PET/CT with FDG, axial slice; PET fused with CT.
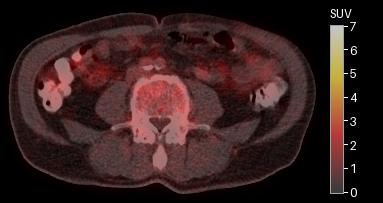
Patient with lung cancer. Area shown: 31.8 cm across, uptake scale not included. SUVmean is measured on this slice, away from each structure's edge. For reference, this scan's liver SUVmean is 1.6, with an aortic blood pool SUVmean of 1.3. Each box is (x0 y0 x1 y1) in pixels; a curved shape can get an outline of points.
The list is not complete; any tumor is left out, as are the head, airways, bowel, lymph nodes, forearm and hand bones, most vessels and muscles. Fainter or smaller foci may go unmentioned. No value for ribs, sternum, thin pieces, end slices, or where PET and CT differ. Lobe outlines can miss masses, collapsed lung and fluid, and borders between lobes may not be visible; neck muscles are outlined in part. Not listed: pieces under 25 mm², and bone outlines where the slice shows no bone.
Abdominal level.
Left common iliac artery: (154 58 165 69). Right common iliac artery at (140 57 153 69). The IVC is at (127 67 143 77). Left paraspinal muscles (169 135 228 177): mean SUV 0.6. The right paraspinal muscles are at (90 137 151 176), mean SUV 0.6. The left psoas muscle is at (189 81 220 122), mean SUV 0.6. The right psoas muscle is at (98 83 126 122), mean SUV 0.6. Vertebrae (parts of two levels), (112 75 209 143) and (141 130 153 142) and (166 132 177 142) and (154 146 166 166), mean SUV 1.7.